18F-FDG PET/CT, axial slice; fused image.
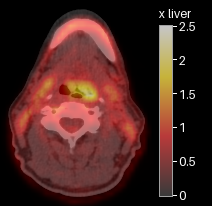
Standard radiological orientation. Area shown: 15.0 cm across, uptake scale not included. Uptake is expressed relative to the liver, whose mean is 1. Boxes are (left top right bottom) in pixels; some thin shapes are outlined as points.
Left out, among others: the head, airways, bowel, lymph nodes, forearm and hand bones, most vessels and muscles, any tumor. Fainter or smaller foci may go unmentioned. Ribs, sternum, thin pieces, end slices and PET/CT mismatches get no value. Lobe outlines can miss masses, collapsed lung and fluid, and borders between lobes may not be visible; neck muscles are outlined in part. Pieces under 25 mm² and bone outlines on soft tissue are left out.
Level of the middle cervical spine.
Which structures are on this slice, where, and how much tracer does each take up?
Outlined structures:
Cervical vertebra: (42 103 101 151); mean uptake 0.8 times the liver's
Focal uptake at the level of the middle of the neck, near the midline, in front of the spine, at (68 82 96 100): peak uptake 2.2 times the liver's mean.